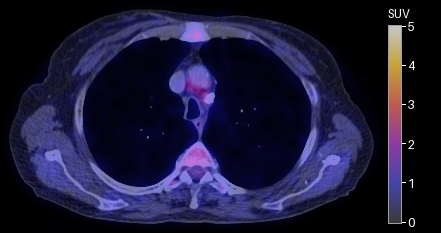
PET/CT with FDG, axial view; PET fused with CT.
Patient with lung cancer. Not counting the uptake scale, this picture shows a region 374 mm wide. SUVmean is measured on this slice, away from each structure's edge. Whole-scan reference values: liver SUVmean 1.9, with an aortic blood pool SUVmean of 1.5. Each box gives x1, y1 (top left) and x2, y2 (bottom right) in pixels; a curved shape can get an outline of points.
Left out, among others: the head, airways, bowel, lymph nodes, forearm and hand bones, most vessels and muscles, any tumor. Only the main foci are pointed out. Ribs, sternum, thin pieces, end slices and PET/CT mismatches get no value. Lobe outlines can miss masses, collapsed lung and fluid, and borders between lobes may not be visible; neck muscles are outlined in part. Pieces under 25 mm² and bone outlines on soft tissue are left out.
The slice passes through the chest.
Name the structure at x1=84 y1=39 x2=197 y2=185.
Right upper lobe, SUVmean 0.2, well below the liver.
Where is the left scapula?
Outline 330,155 337,156 339,160 335,164 327,165 320,178 309,188 286,198 279,209 264,205 303,190 318,176 323,161.
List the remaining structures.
Right deep back muscles: x1=162 y1=186 x2=189 y2=205; SUVmean 0.7
Right scapula: outline 52,150 60,153 67,172 86,191 109,200 121,199 125,204 109,209 100,208 99,201 73,182 58,161 46,157 45,154
Right ribs: x1=76 y1=90 x2=84 y2=134 and outline 178,162 180,171 171,181 158,191 143,194 130,194 113,188 102,180 92,166 118,183 148,187 169,176
Vertebrae (parts of two levels): x1=180 y1=143 x2=213 y2=166 and x1=165 y1=172 x2=190 y2=189 and x1=200 y1=172 x2=212 y2=182 and x1=211 y1=183 x2=225 y2=193 and x1=190 y1=187 x2=198 y2=208; SUVmean 1.8
Left ribs: x1=303 y1=79 x2=315 y2=103 and x1=299 y1=129 x2=315 y2=165 and x1=212 y1=164 x2=245 y2=193
Left deep back muscles: x1=199 y1=187 x2=226 y2=206; SUVmean 0.8
Sternum: x1=181 y1=23 x2=209 y2=41
Left upper lobe: x1=201 y1=39 x2=309 y2=188; SUVmean 0.3, well below the liver